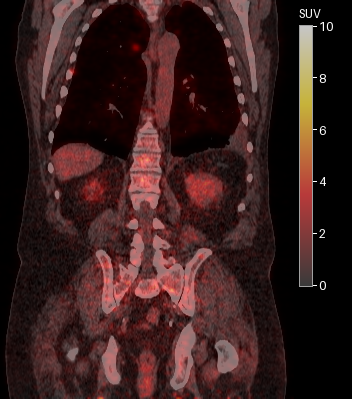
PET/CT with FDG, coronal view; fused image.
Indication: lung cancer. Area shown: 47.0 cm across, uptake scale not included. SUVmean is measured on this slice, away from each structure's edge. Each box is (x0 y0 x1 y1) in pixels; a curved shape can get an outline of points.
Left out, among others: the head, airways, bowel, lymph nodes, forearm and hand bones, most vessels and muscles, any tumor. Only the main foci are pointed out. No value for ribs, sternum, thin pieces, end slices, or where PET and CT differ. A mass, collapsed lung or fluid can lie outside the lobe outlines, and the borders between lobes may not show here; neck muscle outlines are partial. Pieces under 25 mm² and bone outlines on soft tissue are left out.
The plane lies in the back part of the trunk.
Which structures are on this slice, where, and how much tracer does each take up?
[{"structure": "left kidney", "location": "(184 172 221 207)", "uptake": "SUVmean 2.8"}, {"structure": "right kidney", "location": "(87 182 95 192)"}, {"structure": "liver", "location": "(53 144 102 179)", "uptake": "SUVmean 2.0"}, {"structure": "left lower lobe", "location": "(170 64 239 154)", "uptake": "SUVmean 0.6"}, {"structure": "right lower lobe", "location": "(51 62 146 158)", "uptake": "SUVmean 0.5"}, {"structure": "left upper lobe", "location": "(166 2 231 81)", "uptake": "SUVmean 0.4"}, {"structure": "right upper lobe", "location": "(74 6 148 72)", "uptake": "SUVmean 0.5"}, {"structure": "aorta", "location": "(154 32 179 128)", "uptake": "SUVmean 1.8"}, {"structure": "right deep back muscles", "location": "(117 247 121 250)"}, {"structure": "right gluteus maximus", "location": "(34 294 71 398)", "uptake": "SUVmean 0.8"}, {"structure": "left gluteus medius", "location": "(196 259 243 340)", "uptake": "SUVmean 1.1"}, {"structure": "right gluteus medius", "location": "(73 257 102 317)", "uptake": "SUVmean 1.4"}, {"structure": "left gluteus minimus", "location": "(203 326 207 329)"}, {"structure": "left psoas", "location": "(164 185 179 214)", "uptake": "SUVmean 1.2"}, {"structure": "right psoas", "location": "(117 184 126 216)", "uptake": "SUVmean 1.0"}, {"structure": "left hip bone", "location": "(170 322 195 389)", "uptake": "SUVmean 1.6"}, {"structure": "left ilium", "location": "outline 200,247 210,249 210,254 198,266 193,275 193,314 189,316 182,312 178,302 184,289 185,266", "uptake": "SUVmean 2.1"}, {"structure": "right ilium", "location": "(96 249 115 312)", "uptake": "SUVmean 2.2"}, {"structure": "right hip bone", "location": "(101 335 119 383)", "uptake": "SUVmean 1.7"}, {"structure": "sacrum", "location": "(134 264 183 302) and (113 264 137 304)", "uptake": "SUVmean 2.4"}, {"structure": "left femur", "location": "(215 339 237 372)", "uptake": "SUVmean 0.7"}, {"structure": "right femur", "location": "(67 348 76 361)"}, {"structure": "left scapula", "location": "outline 229,0 248,0 247,31 251,51 253,52 256,82 254,91 252,91 251,73 242,26", "uptake": "SUVmean 1.0"}, {"structure": "right scapula", "location": "outline 59,0 82,0 82,3 70,11 61,26 45,79 44,96 42,96 43,66 51,28 54,23 53,7", "uptake": "SUVmean 1.0"}, {"structure": "vertebrae (parts of 10 levels)", "location": "(139 0 161 5) and (143 6 157 18) and (140 124 155 132) and (133 135 159 151) and (130 154 160 171) and (128 174 159 192) and (131 193 157 209) and (153 217 163 228) and (128 219 137 228) and (131 234 142 254) and (153 236 169 248) and (130 249 139 265) and (153 249 174 265)", "uptake": "SUVmean 2.5"}, {"structure": "right ribs", "location": "(109 0 116 3) and (92 9 100 16) and (82 24 87 31) and (75 37 80 46) and (70 52 74 63) and (66 71 71 80) and (60 86 67 96) and (56 105 60 117) and (49 131 53 141) and (48 163 52 171) and (54 191 57 198)"}, {"structure": "left ribs", "location": "(203 7 212 14) and (216 24 221 31) and (224 39 229 46) and (229 56 233 66) and (234 77 239 85) and (238 94 242 104) and (241 114 247 125) and (248 142 251 153) and (248 174 251 181) and (238 202 243 211)"}]
A focus of increased uptake lies in the right lung field, in or next to the right upper lobe, at (133 45 137 50); peak SUV 3.7 in this picture.